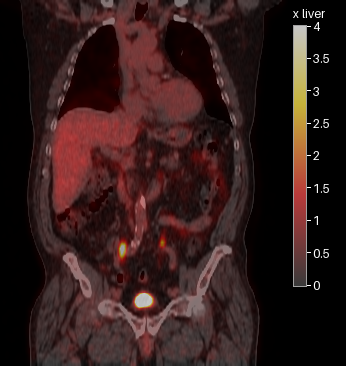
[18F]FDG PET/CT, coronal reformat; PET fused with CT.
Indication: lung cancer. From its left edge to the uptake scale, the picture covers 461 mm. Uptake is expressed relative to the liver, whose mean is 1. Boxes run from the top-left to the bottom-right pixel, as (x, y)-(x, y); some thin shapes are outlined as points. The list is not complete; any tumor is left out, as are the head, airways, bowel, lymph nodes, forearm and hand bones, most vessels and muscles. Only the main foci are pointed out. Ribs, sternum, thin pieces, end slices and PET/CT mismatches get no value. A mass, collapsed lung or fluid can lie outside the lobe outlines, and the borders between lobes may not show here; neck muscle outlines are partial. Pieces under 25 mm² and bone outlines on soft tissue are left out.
The plane lies in the middle of the trunk.
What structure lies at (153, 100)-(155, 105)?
Left atrium.
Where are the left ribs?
At (174, 16)-(184, 21) and (194, 22)-(202, 30) and (211, 50)-(215, 55) and (214, 66)-(219, 71) and (217, 78)-(222, 87) and (222, 94)-(228, 102) and (230, 116)-(235, 124) and (234, 141)-(238, 149) and (235, 166)-(239, 171).
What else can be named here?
Left external iliac or femoral vein: (168, 288)-(175, 296)
Left external iliac or femoral artery: (173, 288)-(178, 293)
Left acetabulum and pubic bone: outline (183, 294) (188, 294) (189, 297) (192, 297) (191, 309) (188, 315) (173, 315) (171, 312) (170, 315) (162, 319) (155, 334) (150, 334) (147, 331) (147, 319) (151, 319) (152, 316) (159, 316) (163, 310) (167, 309) (172, 300) (182, 297); mean uptake 0.4 times the liver's
Right acetabulum and pubic bone: outline (103, 300) (114, 300) (115, 303) (120, 303) (120, 306) (124, 307) (127, 313) (137, 316) (138, 319) (144, 319) (143, 334) (139, 334) (136, 337) (136, 332) (133, 331) (130, 322) (126, 318) (122, 318) (121, 315) (117, 315) (116, 318) (111, 318) (110, 315) (103, 315) (98, 309) (99, 303) (102, 303); mean uptake 0.4 times the liver's
Pancreas: (166, 156)-(178, 168) and (127, 178)-(132, 187); mean uptake 0.4 times the liver's
Liver: (52, 106)-(137, 212); mean uptake on this slice 1.0 times the whole liver's mean
Left clavicle: (175, 0)-(186, 5)
Myocardium: outline (169, 78) (187, 78) (188, 81) (191, 81) (191, 83) (194, 84) (194, 87) (202, 97) (200, 112) (195, 116) (195, 118) (191, 118) (190, 121) (181, 121) (180, 124) (163, 124) (162, 121) (157, 121) (155, 115) (156, 109) (156, 112) (159, 113) (160, 116) (164, 116) (165, 119) (180, 119) (181, 116) (188, 116) (189, 113) (192, 112) (192, 109) (195, 105) (195, 97) (193, 96) (189, 88) (182, 87) (181, 83) (177, 83) (176, 87) (163, 87) (165, 81) (168, 81); mean uptake 0.6 times the liver's
Left femur: (192, 300)-(204, 318)
Right iliac artery: (126, 225)-(143, 256)
Inferior vena cava: (125, 113)-(139, 124) and (129, 219)-(133, 227)
Right gluteus minimus: (66, 269)-(72, 290)
Urinary bladder: (131, 291)-(157, 309); peak above 4 times the liver's mean, the top of the scale
Right upper lobe: (72, 25)-(117, 80); mean uptake 0.2 times the liver's
Right ribs: (103, 19)-(113, 24) and (88, 28)-(95, 37) and (71, 53)-(76, 62) and (68, 69)-(72, 74) and (64, 81)-(69, 90) and (58, 97)-(63, 105) and (51, 119)-(55, 130) and (46, 144)-(49, 152)
Left ventricle: (153, 84)-(194, 118); mean uptake 0.6 times the liver's
Portal and splenic vein: (99, 144)-(124, 162) and (160, 160)-(166, 165)
Left ilium: outline (221, 244) (230, 247) (230, 252) (224, 252) (223, 256) (219, 257) (214, 266) (214, 271) (208, 278) (208, 287) (204, 293) (197, 293) (200, 275) (209, 265) (209, 260) (215, 247) (220, 247); mean uptake 0.4 times the liver's
Pulmonary artery: (146, 56)-(162, 71); mean uptake 0.7 times the liver's
Left iliac artery: (165, 247)-(175, 268)
Right external iliac artery: (110, 288)-(114, 290)
Aorta: (129, 34)-(156, 87) and (135, 197)-(146, 224); mean uptake 0.7 times the liver's
Left gluteus minimus: (212, 260)-(226, 296); mean uptake 0.2 times the liver's
Right iliopsoas: (80, 263)-(108, 299) and (75, 316)-(90, 343); mean uptake 0.3 times the liver's
Left upper lobe: (166, 22)-(230, 121); mean uptake 0.2 times the liver's
Right lower lobe: outline (63, 100) (66, 103) (114, 103) (114, 105) (113, 108) (109, 109) (109, 112) (108, 108) (95, 108) (94, 105) (72, 105) (59, 118)
Stomach: (156, 128)-(191, 146); mean uptake 0.5 times the liver's
Right external iliac or femoral vein: (112, 291)-(119, 299)
Right ilium: outline (66, 253) (73, 253) (79, 271) (87, 278) (90, 285) (90, 296) (85, 296) (82, 293) (79, 278) (74, 277) (68, 263) (64, 262) (63, 257) (66, 256); mean uptake 0.5 times the liver's
Right thyroid lobe: (131, 0)-(134, 5)
Left iliopsoas: (179, 253)-(210, 293) and (199, 310)-(214, 340); mean uptake 0.2 times the liver's
Right atrium: (122, 81)-(147, 115); mean uptake 0.6 times the liver's
Left gluteus medius: (227, 272)-(237, 287)
Right clavicle: (101, 0)-(112, 5)
Right middle lobe: (65, 75)-(118, 102); mean uptake 0.3 times the liver's
Further areas of uptake in the abdomen or pelvis: (119, 244)-(125, 259); peak above 4 times the liver's mean, the top of the scale.